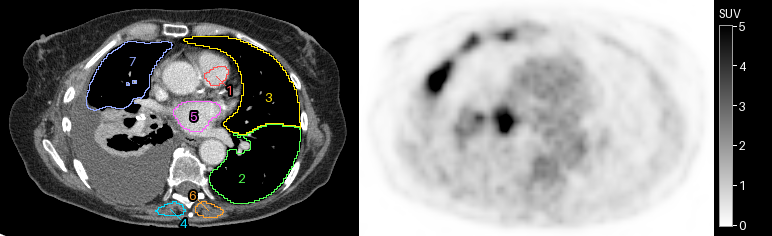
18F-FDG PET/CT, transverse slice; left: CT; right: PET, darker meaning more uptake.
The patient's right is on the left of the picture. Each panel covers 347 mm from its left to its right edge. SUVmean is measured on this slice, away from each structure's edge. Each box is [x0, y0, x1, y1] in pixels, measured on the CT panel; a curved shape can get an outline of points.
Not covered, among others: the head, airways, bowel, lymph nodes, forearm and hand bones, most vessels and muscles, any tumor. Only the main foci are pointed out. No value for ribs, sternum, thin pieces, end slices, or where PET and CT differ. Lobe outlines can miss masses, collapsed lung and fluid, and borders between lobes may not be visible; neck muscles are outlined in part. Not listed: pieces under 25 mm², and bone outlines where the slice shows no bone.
The slice passes through the chest.
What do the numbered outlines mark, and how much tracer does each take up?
1: pulmonary artery
2: lower lobe of the left lung, mean SUV 0.6
3: upper lobe of the left lung, mean SUV 0.5
4: right paraspinal muscles, mean SUV 1.1
5: left atrium, mean SUV 1.9
6: left paraspinal muscles, mean SUV 0.8
7: upper lobe of the right lung, mean SUV 0.6
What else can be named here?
Top of the right ventricular outflow tract or start of the pulmonary artery: [197, 53, 226, 74]
Aorta: [163, 61, 199, 94] and [200, 139, 225, 165]; mean SUV 2.0
Right scapula: [43, 140, 66, 170]
Sternum: [162, 24, 188, 35]
Vertebra: [170, 149, 203, 185] and [172, 193, 203, 206]; mean SUV 2.3
Right ribs: [86, 41, 116, 66] and [64, 89, 72, 101] and [63, 118, 69, 131] and [73, 159, 89, 188]
Left ribs: [237, 33, 266, 49] and [290, 73, 300, 88] and [301, 112, 306, 129] and [284, 162, 299, 188] and [203, 180, 211, 196]
Focal uptake in the chest, right of the midline, at [135, 109, 156, 133]: peak above the display maximum of SUV 5. Focal uptake in the chest, right of the midline, next to the upper lobe of the right lung, at [68, 63, 92, 94]: peak above the display maximum of SUV 5. Focal uptake in the chest, right of the midline, next to the upper lobe of the right lung, at [144, 33, 151, 39]: SUV up to 4.1 here. Focal uptake in the chest, right of the midline, next to a right rib, at [109, 37, 116, 43]: SUV up to 4.0 here.